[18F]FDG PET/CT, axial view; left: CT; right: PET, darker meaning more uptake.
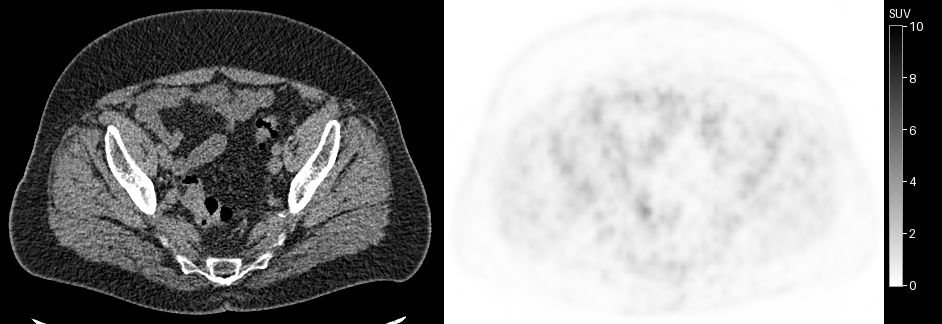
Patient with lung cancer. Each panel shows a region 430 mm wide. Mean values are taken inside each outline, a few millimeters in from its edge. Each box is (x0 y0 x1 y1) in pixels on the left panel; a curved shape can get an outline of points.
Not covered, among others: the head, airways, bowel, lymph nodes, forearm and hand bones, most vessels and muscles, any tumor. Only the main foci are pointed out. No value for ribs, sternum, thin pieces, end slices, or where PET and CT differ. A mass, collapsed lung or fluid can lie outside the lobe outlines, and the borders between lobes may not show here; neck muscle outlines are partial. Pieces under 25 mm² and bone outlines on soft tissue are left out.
Pelvis.
The left iliac artery is at (271 143 281 155). Right iliac artery at (157 143 165 155). The left iliac vein is at (268 156 281 173). The right iliac vein is at (160 152 172 168). The left gluteus maximus is at (266 208 386 279), SUVmean 0.6. Right gluteus maximus (51 208 179 285): SUVmean 0.6. Left gluteus medius, (308 132 387 222), SUVmean 0.8. Right gluteus medius (53 142 110 213): SUVmean 0.8. The left gluteus minimus is at outline 353,123 364,133 352,158 335,182 326,191 319,191 320,183 339,156 343,129, SUVmean 0.7. Right gluteus minimus outline 88,129 98,134 105,162 127,192 130,204 111,193 89,158 83,142 83,134: SUVmean 0.7. Left iliopsoas, (282 103 336 168), SUVmean 0.9. Right iliopsoas, (102 112 156 171), SUVmean 0.9. The left ilium is at (288 120 339 213), SUVmean 1.6. The right ilium is at (105 126 155 215), SUVmean 1.7. The sacrum is at (177 253 272 284), SUVmean 1.1.